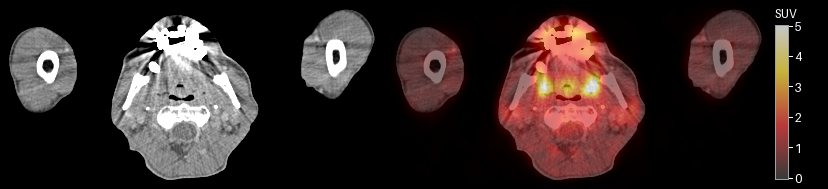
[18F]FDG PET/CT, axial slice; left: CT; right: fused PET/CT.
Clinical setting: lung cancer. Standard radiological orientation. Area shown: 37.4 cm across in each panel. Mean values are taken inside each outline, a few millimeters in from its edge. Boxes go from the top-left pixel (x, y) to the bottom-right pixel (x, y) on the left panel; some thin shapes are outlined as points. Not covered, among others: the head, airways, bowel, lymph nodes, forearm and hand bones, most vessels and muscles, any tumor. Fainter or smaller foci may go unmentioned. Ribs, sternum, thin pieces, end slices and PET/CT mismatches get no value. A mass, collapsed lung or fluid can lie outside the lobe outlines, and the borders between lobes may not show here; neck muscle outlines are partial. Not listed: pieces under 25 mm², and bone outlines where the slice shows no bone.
Level of the upper cervical spine.
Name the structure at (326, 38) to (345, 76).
Left humerus, SUVmean about 0.3.
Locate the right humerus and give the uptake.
At (37, 50) to (58, 83); SUVmean about 0.3.
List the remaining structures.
Cervical vertebra: (158, 104) to (208, 128); SUVmean about 1.7
Focal uptake at the level of the upper neck, left of the midline, in front of the spine, at (192, 73) to (213, 96): peak over SUV 5, where the scale ends. A focus of increased uptake lies at the level of the upper neck, right of the midline, in front of the spine, at (149, 71) to (189, 97); peak over SUV 5, where the scale ends. There is a focus of increased uptake at the level of the upper neck, over 4 cm in front of the spine, near the midline (peak SUV 3.3 in this picture), at (183, 28) to (197, 38).